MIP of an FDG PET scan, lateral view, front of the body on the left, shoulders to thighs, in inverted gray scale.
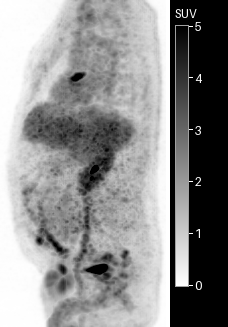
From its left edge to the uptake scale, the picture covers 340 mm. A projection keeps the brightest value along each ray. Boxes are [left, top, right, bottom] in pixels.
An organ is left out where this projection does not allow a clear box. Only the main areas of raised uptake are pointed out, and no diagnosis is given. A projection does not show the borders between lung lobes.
[{"structure": "liver", "location": "[17, 104, 135, 183]", "uptake": "around SUV 3.1 as projected"}, {"structure": "bladder", "location": "[80, 263, 112, 278]", "uptake": "peak above the display maximum of SUV 5"}, {"structure": "kidney region", "location": "[72, 139, 119, 200]", "uptake": "peak above the display maximum of SUV 5"}]
A focus of increased uptake lies at the level of the chest, at [69, 71, 85, 81]; peak above the display maximum of SUV 5. Focal uptake at the level of the pelvis, at [59, 265, 66, 273]: SUV up to 4.9 here.
Further areas of uptake project over the abdomen or pelvis at [47, 235, 63, 252] and [36, 236, 41, 243]; highest among them: peak above the display maximum of SUV 5.